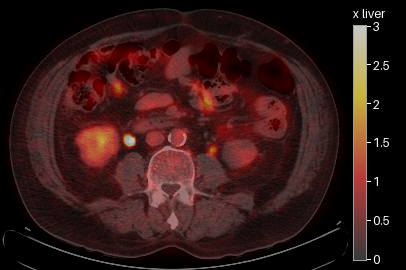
FDG PET/CT, axial slice; fused image.
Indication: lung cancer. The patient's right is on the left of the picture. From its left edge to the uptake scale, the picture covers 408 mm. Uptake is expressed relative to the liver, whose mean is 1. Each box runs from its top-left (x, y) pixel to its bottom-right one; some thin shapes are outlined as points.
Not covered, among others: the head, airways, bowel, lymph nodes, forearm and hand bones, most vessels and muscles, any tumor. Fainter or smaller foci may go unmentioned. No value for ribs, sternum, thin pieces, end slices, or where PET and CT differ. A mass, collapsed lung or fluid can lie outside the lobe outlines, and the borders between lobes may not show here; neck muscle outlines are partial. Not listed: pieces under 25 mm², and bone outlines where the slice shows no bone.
Abdomen.
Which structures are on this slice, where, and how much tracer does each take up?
Outlined structures:
Left kidney: (223, 140) to (256, 167)
Right kidney: (77, 126) to (119, 166); mean uptake 1.4 times the liver's
Aorta: (167, 128) to (186, 145); mean uptake 0.9 times the liver's
Inferior vena cava: (146, 131) to (164, 145); mean uptake 0.9 times the liver's
Left deep back muscles: (179, 200) to (237, 238); mean uptake 0.3 times the liver's
Right deep back muscles: (104, 202) to (165, 237); mean uptake 0.3 times the liver's
Left psoas: (197, 155) to (223, 188); mean uptake 0.3 times the liver's
Right psoas: (116, 153) to (143, 192); mean uptake 0.3 times the liver's
Vertebrae (parts of two levels): (143, 147) to (207, 206) and (156, 195) to (164, 206) and (178, 196) to (184, 201) and (168, 213) to (177, 228); mean uptake 0.6 times the liver's
There is increased uptake at (124, 135) to (134, 145) (peak above 3 times the liver's mean, the top of the scale).